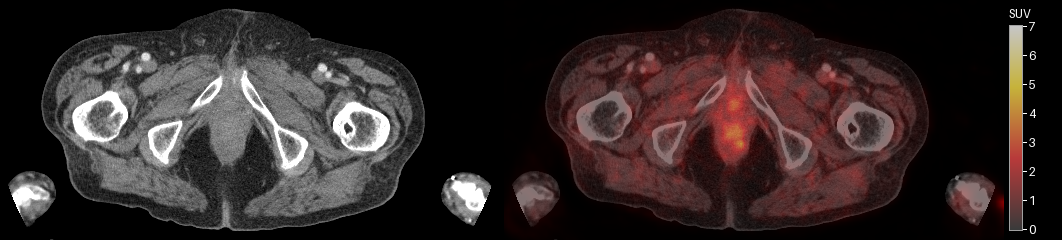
[18F]FDG PET/CT, axial view; left: CT; right: fused PET/CT.
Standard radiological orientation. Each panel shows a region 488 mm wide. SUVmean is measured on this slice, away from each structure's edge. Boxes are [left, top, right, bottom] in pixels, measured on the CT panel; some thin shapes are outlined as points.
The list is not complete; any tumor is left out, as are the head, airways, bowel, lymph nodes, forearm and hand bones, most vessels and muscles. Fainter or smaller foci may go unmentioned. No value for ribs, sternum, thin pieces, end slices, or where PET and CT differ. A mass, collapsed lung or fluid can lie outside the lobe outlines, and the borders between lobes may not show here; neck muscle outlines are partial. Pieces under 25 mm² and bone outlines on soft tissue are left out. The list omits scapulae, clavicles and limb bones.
Pelvic level.
Anatomy and uptake:
- Left gluteus maximus: [249, 161, 371, 215]; SUVmean about 0.8
- Right gluteus maximus: [89, 150, 204, 209]; SUVmean about 0.8
- Left iliopsoas: [337, 91, 351, 106]
- Right iliopsoas: [114, 81, 127, 97]
- Left hip bone: outline 243,71 274,121 307,141 301,160 291,169 283,169 282,156 272,131 243,92 238,80; SUVmean about 0.6
- Right hip bone: [148, 121, 182, 163] and outline 220,76 222,83 213,98 191,112 191,107 198,96; SUVmean about 0.7